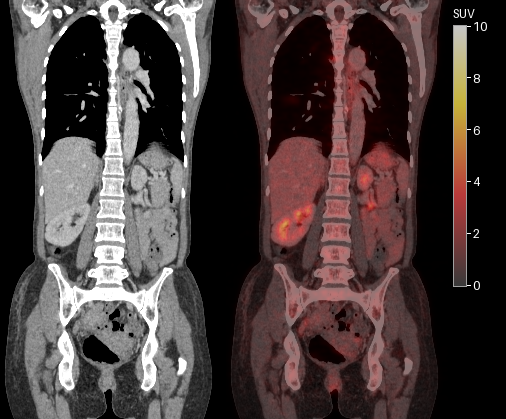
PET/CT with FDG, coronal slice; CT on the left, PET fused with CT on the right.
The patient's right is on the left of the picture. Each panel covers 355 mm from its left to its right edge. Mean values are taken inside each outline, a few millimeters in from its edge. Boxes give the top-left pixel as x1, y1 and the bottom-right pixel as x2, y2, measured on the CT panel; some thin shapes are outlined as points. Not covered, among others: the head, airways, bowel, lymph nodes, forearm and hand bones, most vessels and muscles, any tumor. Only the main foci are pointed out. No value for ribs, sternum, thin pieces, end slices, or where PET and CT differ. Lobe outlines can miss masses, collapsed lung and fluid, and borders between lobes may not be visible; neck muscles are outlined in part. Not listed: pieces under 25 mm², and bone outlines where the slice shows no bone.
The plane lies in the middle of the trunk.
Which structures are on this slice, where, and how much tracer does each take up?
Right adrenal gland: x1=93 y1=174 x2=97 y2=185. Left kidney, x1=131 y1=165 x2=148 y2=189 and x1=143 y1=212 x2=150 y2=219, SUVmean 2.9, above the liver. Right kidney x1=45 y1=204 x2=89 y2=246: SUVmean 2.9, above the liver. The liver is at x1=43 y1=137 x2=98 y2=221, SUVmean 1.7. Left lower lobe, x1=136 y1=83 x2=183 y2=158 and x1=148 y1=97 x2=150 y2=102, SUVmean 0.3, well below the liver. The right lower lobe is at x1=41 y1=67 x2=106 y2=158 and x1=101 y1=145 x2=103 y2=152 and x1=97 y1=146 x2=99 y2=151, SUVmean 0.3, well below the liver. Left upper lobe, x1=123 y1=12 x2=181 y2=91, SUVmean 0.3, well below the liver. Right upper lobe, x1=46 y1=16 x2=103 y2=76, SUVmean 0.3, well below the liver. Pancreas: x1=154 y1=179 x2=165 y2=187 and x1=157 y1=198 x2=163 y2=204. Spleen x1=170 y1=158 x2=181 y2=193: SUVmean 1.5, similar to the liver. Stomach, x1=138 y1=145 x2=165 y2=168, SUVmean 2.4, above the liver. The aorta is at x1=123 y1=89 x2=137 y2=161 and x1=123 y1=48 x2=138 y2=71, SUVmean 1.3, below the liver. Portal and splenic vein at x1=154 y1=173 x2=156 y2=176. Pulmonary artery, x1=135 y1=71 x2=150 y2=86, SUVmean 1.1, below the liver. Left gluteus maximus, x1=179 y1=315 x2=192 y2=357 and x1=165 y1=385 x2=183 y2=418, SUVmean 0.6. Right gluteus maximus x1=24 y1=305 x2=51 y2=414: SUVmean 0.6. Left gluteus medius x1=159 y1=277 x2=180 y2=343: SUVmean 0.7. The right gluteus medius is at x1=40 y1=271 x2=57 y2=324, SUVmean 0.7. The left psoas is at x1=124 y1=199 x2=139 y2=270, SUVmean 0.6. Left iliacus: x1=146 y1=278 x2=155 y2=286. Right psoas, x1=77 y1=198 x2=96 y2=266, SUVmean 0.6. The right iliacus is at x1=63 y1=272 x2=67 y2=279. Left ilium and ischium, outline 164,267 169,267 171,271 161,283 156,297 156,322 153,329 155,351 151,357 151,361 155,366 155,381 146,390 141,387 144,377 141,353 149,335 149,325 139,312 144,301 145,292 156,282, SUVmean 1.4. The right ilium is at x1=48 y1=263 x2=75 y2=324, SUVmean 1.5. Right hip bone x1=59 y1=332 x2=73 y2=389: SUVmean 1.4. The sacrum is at x1=74 y1=285 x2=144 y2=309, SUVmean 1.6. The left clavicle is at x1=155 y1=0 x2=164 y2=10. Right clavicle at x1=64 y1=6 x2=71 y2=13. Left femur at x1=177 y1=357 x2=185 y2=374. Left humerus x1=179 y1=0 x2=202 y2=11: SUVmean 0.3. Right humerus, x1=22 y1=0 x2=47 y2=17, SUVmean 0.5. Left scapula outline 176,2 186,11 195,12 194,40 198,65 198,88 195,95 193,95 194,70 192,54 184,22 177,13 166,15 164,12 166,6: SUVmean 1.1. The right scapula is at x1=30 y1=8 x2=48 y2=26 and x1=52 y1=9 x2=61 y2=17, SUVmean 1.2. The vertebrae (parts of 17 levels) are at x1=100 y1=0 x2=123 y2=9 and x1=118 y1=8 x2=130 y2=17 and x1=98 y1=10 x2=108 y2=18 and x1=107 y1=20 x2=110 y2=23 and x1=106 y1=25 x2=120 y2=37 and x1=107 y1=39 x2=119 y2=51 and x1=107 y1=53 x2=118 y2=64 and x1=109 y1=66 x2=117 y2=78 and x1=109 y1=80 x2=115 y2=90 and x1=109 y1=92 x2=115 y2=105 and x1=107 y1=107 x2=117 y2=120 and x1=107 y1=122 x2=120 y2=136 and x1=105 y1=139 x2=122 y2=154 and x1=102 y1=158 x2=123 y2=174 and x1=100 y1=177 x2=123 y2=195 and x1=96 y1=199 x2=124 y2=218 and x1=95 y1=222 x2=123 y2=241 and x1=95 y1=245 x2=122 y2=263 and x1=87 y1=265 x2=127 y2=283, SUVmean 1.9. Right ribs at x1=88 y1=10 x2=95 y2=14 and x1=101 y1=24 x2=103 y2=28 and x1=59 y1=26 x2=66 y2=35 and x1=48 y1=45 x2=52 y2=51 and x1=43 y1=57 x2=47 y2=65 and x1=41 y1=75 x2=45 y2=83 and x1=41 y1=91 x2=45 y2=99 and x1=41 y1=108 x2=45 y2=117 and x1=41 y1=129 x2=44 y2=138 and x1=39 y1=154 x2=40 y2=163 and x1=40 y1=185 x2=42 y2=194. Left ribs at x1=131 y1=9 x2=139 y2=12 and x1=157 y1=20 x2=167 y2=30 and x1=123 y1=24 x2=125 y2=28 and x1=176 y1=44 x2=180 y2=50 and x1=179 y1=57 x2=183 y2=65 and x1=182 y1=75 x2=184 y2=82 and x1=182 y1=93 x2=184 y2=100 and x1=182 y1=111 x2=184 y2=120 and x1=180 y1=131 x2=183 y2=141 and x1=184 y1=155 x2=186 y2=165 and x1=182 y1=188 x2=183 y2=196.
On PET there is increased uptake at x1=137 y1=177 x2=139 y2=180, in or next to the left kidney (peak SUV 4.3 in this picture). On PET there is increased uptake at x1=53 y1=219 x2=62 y2=237, x1=70 y1=211 x2=75 y2=219 and x1=80 y1=207 x2=83 y2=212, in or next to the right kidney (brightest of these: peak SUV 5.6 in this picture).
A focus of increased uptake lies in the chest, near the midline, next to the spine, at x1=105 y1=57 x2=108 y2=60; peak SUV 2.9 in this picture. At the edge of a vertebra, degenerative change or muscle can take up FDG; infection, inflammation or a tumor can look the same.